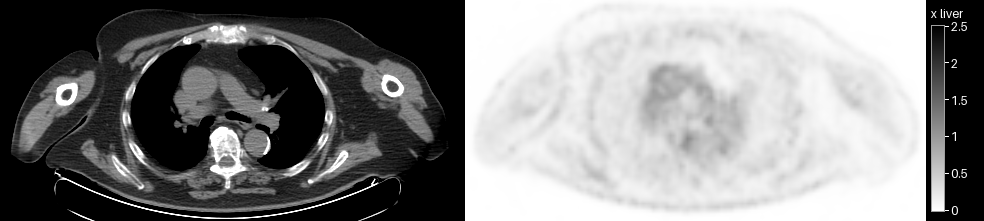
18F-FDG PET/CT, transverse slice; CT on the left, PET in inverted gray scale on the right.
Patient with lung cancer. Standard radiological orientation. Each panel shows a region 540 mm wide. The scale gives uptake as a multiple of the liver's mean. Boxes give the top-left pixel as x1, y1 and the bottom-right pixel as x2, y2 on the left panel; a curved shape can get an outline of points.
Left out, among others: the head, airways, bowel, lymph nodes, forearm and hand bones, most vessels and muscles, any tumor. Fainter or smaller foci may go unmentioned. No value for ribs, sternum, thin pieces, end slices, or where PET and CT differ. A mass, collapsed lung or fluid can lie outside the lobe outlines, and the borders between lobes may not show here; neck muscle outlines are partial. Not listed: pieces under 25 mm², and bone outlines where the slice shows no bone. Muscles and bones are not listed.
Thoracic level.
Structures:
Left lower lobe: x1=259 y1=126 x2=316 y2=167; mean uptake 0.3 times the liver's
Right lower lobe: x1=163 y1=129 x2=208 y2=170; mean uptake 0.3 times the liver's
Left upper lobe: x1=239 y1=47 x2=323 y2=135; mean uptake 0.2 times the liver's
Right upper lobe: x1=131 y1=45 x2=199 y2=163; mean uptake 0.3 times the liver's
Aorta: x1=182 y1=67 x2=216 y2=98 and x1=244 y1=129 x2=268 y2=156; mean uptake 0.8 times the liver's
Pulmonary artery: outline 226,77 231,77 266,112 274,116 276,125 270,126 256,121 239,111 222,89 221,82; mean uptake 0.7 times the liver's